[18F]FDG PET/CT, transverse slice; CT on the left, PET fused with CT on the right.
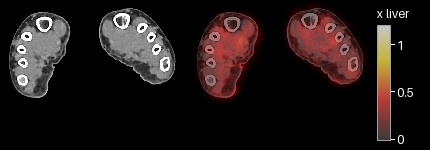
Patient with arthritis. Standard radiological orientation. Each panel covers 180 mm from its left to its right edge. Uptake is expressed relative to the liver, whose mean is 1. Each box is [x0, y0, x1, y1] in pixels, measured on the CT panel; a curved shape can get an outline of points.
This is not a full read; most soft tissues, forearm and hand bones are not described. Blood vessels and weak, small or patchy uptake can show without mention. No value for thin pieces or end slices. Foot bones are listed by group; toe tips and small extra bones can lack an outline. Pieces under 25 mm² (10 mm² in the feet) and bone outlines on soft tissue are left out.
The slice passes through the ankles or feet.
Left metatarsal bones [136, 23, 161, 54] and [113, 14, 129, 28] and [161, 57, 171, 71]: mean uptake 0.1 times the liver's. The right metatarsal bones are at [35, 17, 52, 31] and [16, 44, 28, 68] and [18, 73, 28, 85] and [21, 32, 31, 40].